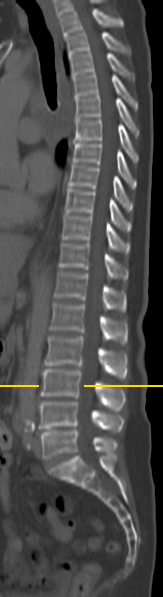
The yellow line on this side view shows where the following axial slice lies.
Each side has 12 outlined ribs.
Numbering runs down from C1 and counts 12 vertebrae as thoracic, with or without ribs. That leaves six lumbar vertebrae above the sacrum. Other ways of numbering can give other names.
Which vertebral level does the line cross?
The slice is at L4.
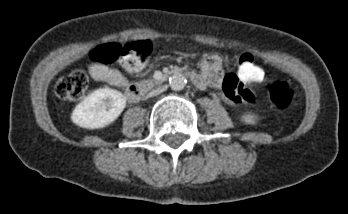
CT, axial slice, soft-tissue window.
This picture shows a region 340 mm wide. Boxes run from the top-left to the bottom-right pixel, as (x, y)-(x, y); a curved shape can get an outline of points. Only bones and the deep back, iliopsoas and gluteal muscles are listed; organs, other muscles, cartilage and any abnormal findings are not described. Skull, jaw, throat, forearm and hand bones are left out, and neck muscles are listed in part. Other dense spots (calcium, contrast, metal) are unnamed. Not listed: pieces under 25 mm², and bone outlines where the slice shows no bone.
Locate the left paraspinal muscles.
At (181, 141)-(252, 183).
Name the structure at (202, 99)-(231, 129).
Left psoas muscle.
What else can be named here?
Right paraspinal muscles: (98, 150)-(171, 184)
Right psoas muscle: (122, 105)-(144, 135)
L4: outline (167, 96) (177, 96) (194, 104) (195, 129) (199, 135) (227, 135) (195, 141) (191, 149) (184, 147) (178, 153) (175, 171) (169, 151) (119, 146) (121, 142) (141, 141) (150, 134) (153, 107)